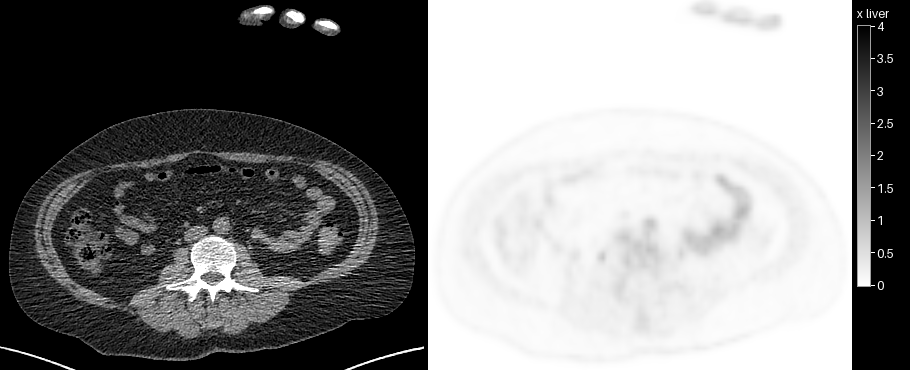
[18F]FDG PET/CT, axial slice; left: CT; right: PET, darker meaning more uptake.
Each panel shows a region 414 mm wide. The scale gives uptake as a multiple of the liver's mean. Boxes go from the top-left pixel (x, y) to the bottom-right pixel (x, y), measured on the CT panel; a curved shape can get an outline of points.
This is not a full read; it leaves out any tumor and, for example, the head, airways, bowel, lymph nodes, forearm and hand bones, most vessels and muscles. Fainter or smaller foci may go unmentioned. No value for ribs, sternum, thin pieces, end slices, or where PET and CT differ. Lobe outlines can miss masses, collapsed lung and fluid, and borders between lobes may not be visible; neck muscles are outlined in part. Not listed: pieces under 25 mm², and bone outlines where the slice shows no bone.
Abdominal level.
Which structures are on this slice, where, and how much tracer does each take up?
Anatomy and uptake:
- Aorta: (212, 217) to (229, 234); mean uptake 0.8 times the liver's
- Inferior vena cava: (184, 226) to (206, 240); mean uptake 0.6 times the liver's
- Left deep back muscles: (218, 289) to (284, 331); mean uptake 0.2 times the liver's
- Right deep back muscles: (142, 293) to (207, 335); mean uptake 0.2 times the liver's
- Left psoas: (235, 247) to (259, 280); mean uptake 0.3 times the liver's
- Right psoas: (162, 249) to (188, 282); mean uptake 0.3 times the liver's
- Vertebra: outline (206, 238) (219, 238) (233, 247) (236, 260) (230, 278) (257, 291) (220, 288) (212, 299) (211, 292) (202, 286) (194, 299) (189, 300) (185, 289) (166, 288) (169, 284) (182, 283) (194, 274) (192, 247); mean uptake 0.7 times the liver's